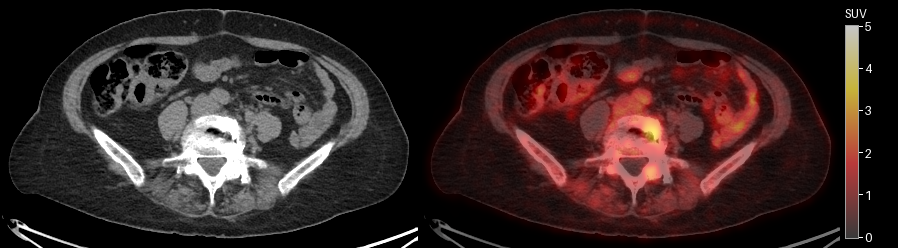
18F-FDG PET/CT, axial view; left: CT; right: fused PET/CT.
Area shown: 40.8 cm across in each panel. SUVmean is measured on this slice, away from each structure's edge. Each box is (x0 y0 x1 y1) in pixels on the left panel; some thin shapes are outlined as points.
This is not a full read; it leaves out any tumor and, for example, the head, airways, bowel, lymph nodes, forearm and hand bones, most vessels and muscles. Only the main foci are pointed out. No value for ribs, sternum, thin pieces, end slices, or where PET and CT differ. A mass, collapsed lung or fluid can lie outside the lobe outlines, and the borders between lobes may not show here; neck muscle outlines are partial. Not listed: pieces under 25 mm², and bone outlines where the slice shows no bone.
Lower abdomen, at the iliac crests.
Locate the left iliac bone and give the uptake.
Outline 329,142 332,145 327,156 282,194 279,181; mean SUV 1.2.
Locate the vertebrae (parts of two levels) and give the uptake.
At (197 115 237 137) and outline 202,134 219,138 223,143 239,143 244,156 260,160 265,165 249,166 245,173 246,182 240,177 225,179 214,191 211,203 208,188 194,170 178,172 175,167 163,165 165,159 183,152 187,137; mean SUV 1.6.
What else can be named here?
Right psoas muscle: (159 102 186 139); mean SUV 0.7
Right paraspinal muscles: (148 176 205 214); mean SUV 1.1
Left common iliac artery: (220 93 228 104)
Left psoas muscle: (247 112 279 141); mean SUV 0.7
Right iliac bone: outline 94,128 139,166 143,174 140,185 134,184 123,166 102,147 94,135; mean SUV 1.4
Right common iliac artery: (211 91 218 99)
Right gluteus medius: (95 148 123 176)
Left paraspinal muscles: (220 179 274 215); mean SUV 0.9